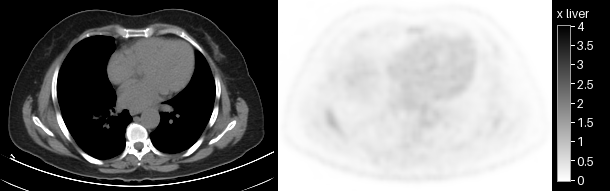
[18F]FDG PET/CT, axial slice; CT on the left, PET in inverted gray scale on the right.
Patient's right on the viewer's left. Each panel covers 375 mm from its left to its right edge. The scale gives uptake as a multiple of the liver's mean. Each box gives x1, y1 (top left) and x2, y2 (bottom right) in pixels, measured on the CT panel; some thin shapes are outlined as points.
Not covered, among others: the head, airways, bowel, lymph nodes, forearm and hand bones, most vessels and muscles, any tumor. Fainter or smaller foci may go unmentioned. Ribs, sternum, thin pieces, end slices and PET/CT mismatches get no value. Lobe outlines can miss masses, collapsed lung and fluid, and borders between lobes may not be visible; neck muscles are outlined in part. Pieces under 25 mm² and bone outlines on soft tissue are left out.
Thoracic level.
Left lower lobe, x1=151 y1=100 x2=212 y2=152, mean uptake 0.3 times the liver's. The right lower lobe is at x1=57 y1=84 x2=131 y2=159, mean uptake 0.3 times the liver's. The right middle lobe is at x1=57 y1=36 x2=114 y2=92, mean uptake 0.3 times the liver's. Left upper lobe, x1=172 y1=51 x2=214 y2=105, mean uptake 0.2 times the liver's. Myocardium at outline 175,42 183,42 189,46 194,58 194,68 186,86 179,92 166,96 163,92 177,87 188,72 187,51 183,47 175,47 157,66 143,71 143,69 163,49. Left atrium x1=119 y1=80 x2=161 y2=109: mean uptake 0.7 times the liver's. Right atrium, x1=107 y1=54 x2=137 y2=86, mean uptake 0.7 times the liver's. The left ventricle is at x1=142 y1=47 x2=188 y2=92, mean uptake 0.7 times the liver's. Right ventricle, x1=126 y1=38 x2=174 y2=70, mean uptake 0.7 times the liver's. Aorta x1=141 y1=108 x2=159 y2=128: mean uptake 0.7 times the liver's. Left deep back muscles, x1=143 y1=154 x2=163 y2=165, mean uptake 0.4 times the liver's. The right deep back muscles are at x1=117 y1=155 x2=136 y2=167. Left scapula: x1=210 y1=121 x2=235 y2=143. Right scapula: x1=33 y1=117 x2=52 y2=135. Sternum at x1=124 y1=30 x2=147 y2=37. Vertebrae (parts of two levels) at x1=127 y1=125 x2=148 y2=151 and x1=129 y1=150 x2=148 y2=159. Right ribs at x1=52 y1=70 x2=57 y2=101 and x1=58 y1=117 x2=69 y2=140 and x1=123 y1=142 x2=129 y2=156 and x1=83 y1=154 x2=102 y2=164. Left ribs: x1=181 y1=34 x2=202 y2=52 and x1=215 y1=80 x2=219 y2=98 and x1=209 y1=109 x2=217 y2=126 and x1=183 y1=140 x2=200 y2=156 and x1=147 y1=140 x2=158 y2=153.